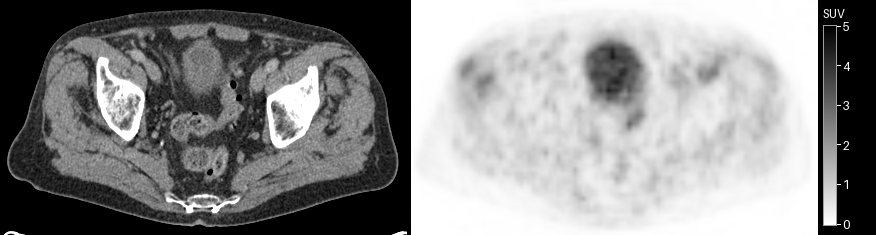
[18F]FDG PET/CT, axial slice; left: CT; right: PET, darker meaning more uptake.
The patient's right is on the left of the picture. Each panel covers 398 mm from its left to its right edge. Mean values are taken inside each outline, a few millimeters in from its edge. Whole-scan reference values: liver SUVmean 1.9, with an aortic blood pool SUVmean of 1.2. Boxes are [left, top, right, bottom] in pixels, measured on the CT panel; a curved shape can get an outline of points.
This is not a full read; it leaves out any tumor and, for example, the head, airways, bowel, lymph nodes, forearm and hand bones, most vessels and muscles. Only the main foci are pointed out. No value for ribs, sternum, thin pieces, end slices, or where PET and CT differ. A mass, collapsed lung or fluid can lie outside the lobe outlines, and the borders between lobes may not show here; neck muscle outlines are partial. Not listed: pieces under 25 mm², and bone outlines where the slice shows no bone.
Pelvic level.
On this slice:
Bladder: [183, 43, 221, 95]; SUV up to 4.5 here
Left external iliac artery: [266, 58, 279, 71]
Right iliac artery: [131, 49, 144, 60]
Left external iliac vein: [251, 66, 267, 91]; mean SUV 1.2, below the liver
Right iliac vein: [143, 60, 161, 82]
Left gluteus maximus: outline 362,143 365,146 364,162 356,171 305,183 261,205 248,206 243,202 251,190 292,164 322,160; mean SUV 0.6
Right gluteus maximus: outline 55,140 81,152 113,158 141,173 161,192 167,205 152,206 113,186 61,171 55,163 52,146; mean SUV 0.7
Left gluteus medius: [305, 75, 370, 154]; mean SUV 1.0
Right gluteus medius: outline 57,73 64,77 68,99 80,119 119,154 102,148 78,149 52,136 46,117 46,90; mean SUV 1.0
Left gluteus minimus: outline 329,69 336,70 341,81 336,112 319,136 302,143 300,141 308,134 325,103; mean SUV 0.9
Right gluteus minimus: outline 74,64 80,64 84,69 85,91 104,118 105,128 95,125 75,100 69,85 69,72; mean SUV 1.4
Left iliopsoas muscle: [266, 46, 330, 89]; mean SUV 1.5
Right iliopsoas muscle: [85, 41, 142, 83]; mean SUV 0.9
Left iliac bone and acetabulum: [266, 66, 319, 146]; mean SUV 0.5
Right iliac bone and acetabulum: [97, 58, 144, 140]; mean SUV 0.7
Sacrum: [166, 193, 239, 213]; mean SUV 0.4
Increased uptake in or close to the bladder lies at [199, 49, 204, 59], [200, 78, 209, 83] and [209, 69, 214, 76]; brightest of these: SUV up to 4.5 here.